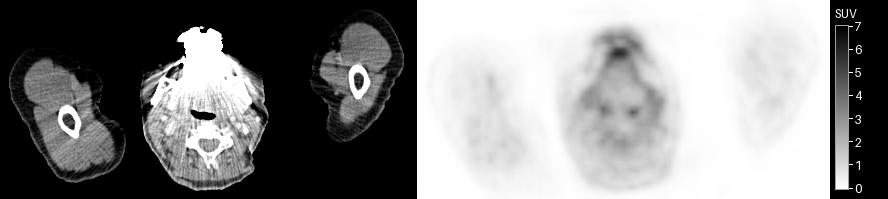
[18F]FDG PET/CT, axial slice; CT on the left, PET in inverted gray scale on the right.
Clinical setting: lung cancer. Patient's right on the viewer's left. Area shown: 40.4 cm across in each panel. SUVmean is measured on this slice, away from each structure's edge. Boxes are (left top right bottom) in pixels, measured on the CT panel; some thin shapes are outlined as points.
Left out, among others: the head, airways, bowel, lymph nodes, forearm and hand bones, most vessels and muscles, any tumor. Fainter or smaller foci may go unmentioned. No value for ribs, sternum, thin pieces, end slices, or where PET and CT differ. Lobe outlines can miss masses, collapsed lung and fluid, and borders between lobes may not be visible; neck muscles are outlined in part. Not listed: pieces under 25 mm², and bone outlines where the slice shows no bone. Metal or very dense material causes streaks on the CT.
Level of the upper cervical spine.
On this slice:
Left humerus: (349 63 369 99); mean SUV 0.6
Right humerus: (58 104 80 138); mean SUV 0.8
Cervical vertebra: (186 126 231 167)
Focal uptake at the level of the upper neck, over 4 cm in front of the spine, near the midline, at (190 38 221 65): SUV up to 5.8 here. A focus of increased uptake lies at the level of the upper neck, over 4 cm in front of the spine, at (192 37 195 43); SUV up to 3.5 here.